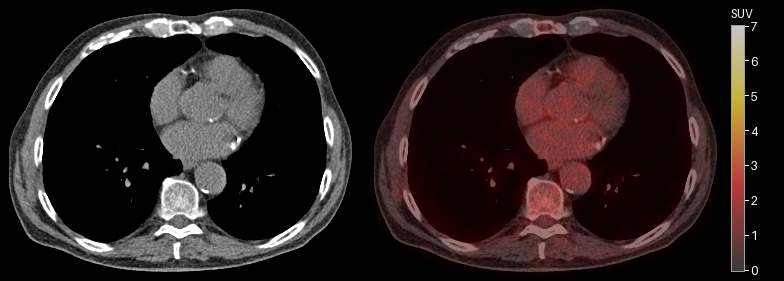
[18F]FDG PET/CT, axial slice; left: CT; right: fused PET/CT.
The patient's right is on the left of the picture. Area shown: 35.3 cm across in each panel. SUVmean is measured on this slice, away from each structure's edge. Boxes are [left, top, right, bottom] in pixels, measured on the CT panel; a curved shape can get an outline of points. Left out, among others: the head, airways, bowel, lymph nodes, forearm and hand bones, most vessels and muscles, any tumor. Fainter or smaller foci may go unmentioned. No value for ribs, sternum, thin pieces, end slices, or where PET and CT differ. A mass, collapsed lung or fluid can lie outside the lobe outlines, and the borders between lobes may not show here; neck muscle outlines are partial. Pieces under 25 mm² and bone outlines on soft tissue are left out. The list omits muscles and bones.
Chest.
| Structure | Location | Uptake |
|---|---|---|
| left lower lobe | [208, 113, 325, 239] | SUVmean about 0.3 |
| right lower lobe | [43, 118, 180, 242] | SUVmean about 0.4 |
| right middle lobe | [48, 35, 199, 125] | SUVmean about 0.2 |
| left upper lobe | [206, 33, 321, 140] | SUVmean about 0.3 |
| myocardium | [220, 81, 267, 137] | SUVmean about 0.8 |
| left atrium | [163, 123, 231, 159] | SUVmean about 1.3 |
| right atrium | [146, 70, 180, 125] | SUVmean about 1.2 |
| left ventricle | [214, 104, 224, 119] | - |
| right ventricle | [195, 53, 251, 94] | SUVmean about 1.1 |
| aorta | [194, 161, 225, 194] and [180, 92, 204, 117] | SUVmean about 1.3 |